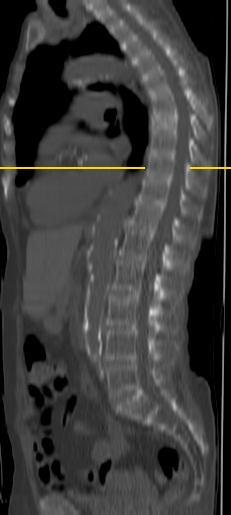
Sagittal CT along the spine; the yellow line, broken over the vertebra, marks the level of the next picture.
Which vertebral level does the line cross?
The line runs through the body of T10.
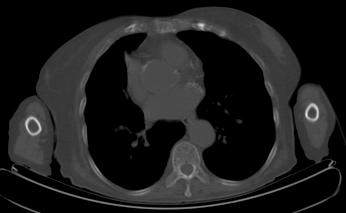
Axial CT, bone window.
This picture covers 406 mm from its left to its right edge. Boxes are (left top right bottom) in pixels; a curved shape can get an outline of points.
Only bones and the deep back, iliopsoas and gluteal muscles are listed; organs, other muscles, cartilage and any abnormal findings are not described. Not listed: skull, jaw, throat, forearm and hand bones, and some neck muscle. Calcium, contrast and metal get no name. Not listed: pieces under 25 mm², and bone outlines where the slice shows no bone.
Anatomy:
Part of T9: (185 184 190 196)
T10: (166 142 209 186)
Left rib 7: (265 81 272 95)
Left rib 8: (274 110 278 126)
Left rib 9: (263 145 276 169)
Left rib 10: (217 179 238 185)
Right rib 6: (80 74 88 87)
Right rib 7: (79 98 85 114)
Right rib 8: (83 126 86 144)
Right rib 9: (89 159 107 183)
Right rib 10: (132 187 152 195)
Sternum: (156 21 164 32)
Left humerus: (304 103 318 122)
Right humerus: (24 115 41 135)
Left paraspinal muscles: (192 181 220 194)
Right paraspinal muscles: (156 182 184 195)